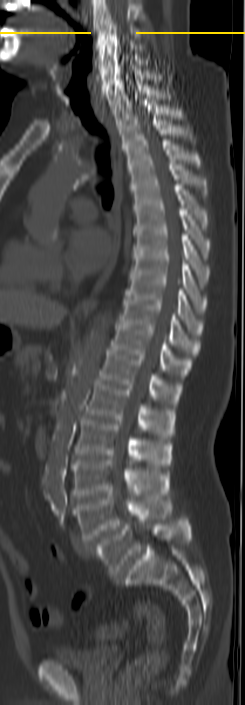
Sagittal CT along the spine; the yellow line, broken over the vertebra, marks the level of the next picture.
The line runs through the body of C3.
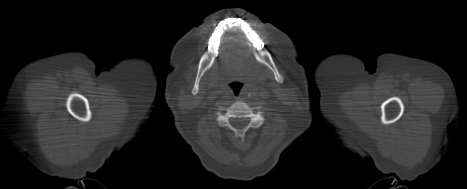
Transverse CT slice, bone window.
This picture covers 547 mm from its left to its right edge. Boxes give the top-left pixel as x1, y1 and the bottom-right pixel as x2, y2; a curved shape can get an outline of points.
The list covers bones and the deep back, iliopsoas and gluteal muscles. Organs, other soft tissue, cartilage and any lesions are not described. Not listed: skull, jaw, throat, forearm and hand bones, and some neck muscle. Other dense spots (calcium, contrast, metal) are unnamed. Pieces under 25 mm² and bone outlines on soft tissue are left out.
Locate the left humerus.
At x1=381 y1=96 x2=404 y2=124.
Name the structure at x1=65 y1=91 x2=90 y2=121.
Right humerus.
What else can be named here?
C3 vertebra: x1=216 y1=102 x2=263 y2=140